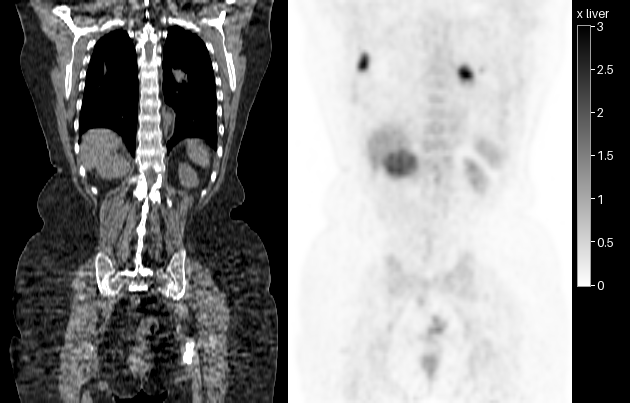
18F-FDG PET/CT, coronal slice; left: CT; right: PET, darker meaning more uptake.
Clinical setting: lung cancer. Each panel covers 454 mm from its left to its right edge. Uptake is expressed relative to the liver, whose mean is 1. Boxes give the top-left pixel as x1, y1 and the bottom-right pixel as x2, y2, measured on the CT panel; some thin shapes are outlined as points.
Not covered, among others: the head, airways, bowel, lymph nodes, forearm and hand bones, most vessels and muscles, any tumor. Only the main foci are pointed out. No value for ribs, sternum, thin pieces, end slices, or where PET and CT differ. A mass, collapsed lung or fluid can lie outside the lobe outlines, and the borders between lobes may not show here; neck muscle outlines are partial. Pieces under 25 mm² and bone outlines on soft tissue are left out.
The plane lies in the back part of the trunk.
[{"structure": "left kidney", "location": "x1=178 y1=162 x2=198 y2=186"}, {"structure": "liver", "location": "x1=81 y1=128 x2=121 y2=171", "uptake": "here 1.0 times the whole liver's mean"}, {"structure": "left lower lobe", "location": "x1=162 y1=56 x2=216 y2=149", "uptake": "mean uptake 0.3 times the liver's"}, {"structure": "right lower lobe", "location": "x1=79 y1=47 x2=137 y2=155", "uptake": "mean uptake 0.3 times the liver's"}, {"structure": "left upper lobe", "location": "x1=164 y1=25 x2=213 y2=74", "uptake": "mean uptake 0.3 times the liver's"}, {"structure": "right upper lobe", "location": "x1=94 y1=31 x2=131 y2=52", "uptake": "mean uptake 0.3 times the liver's"}, {"structure": "spleen", "location": "x1=186 y1=141 x2=210 y2=168", "uptake": "mean uptake 0.7 times the liver's"}, {"structure": "aorta", "location": "x1=164 y1=106 x2=174 y2=130"}, {"structure": "left deep back muscles", "location": "x1=143 y1=200 x2=185 y2=261 and x1=151 y1=3 x2=166 y2=27", "uptake": "mean uptake 0.2 times the liver's"}, {"structure": "right deep back muscles", "location": "x1=98 y1=194 x2=138 y2=268 and x1=128 y1=6 x2=144 y2=30", "uptake": "mean uptake 0.3 times the liver's"}, {"structure": "left gluteus maximus", "location": "x1=192 y1=266 x2=229 y2=402", "uptake": "mean uptake 0.2 times the liver's"}, {"structure": "right gluteus maximus", "location": "x1=59 y1=259 x2=99 y2=402", "uptake": "mean uptake 0.2 times the liver's"}, {"structure": "left gluteus medius", "location": "x1=187 y1=259 x2=195 y2=277"}, {"structure": "left ilium", "location": "x1=167 y1=250 x2=185 y2=299", "uptake": "mean uptake 0.5 times the liver's"}, {"structure": "left ischium", "location": "x1=183 y1=341 x2=193 y2=365"}, {"structure": "right ilium", "location": "x1=96 y1=253 x2=112 y2=293", "uptake": "mean uptake 0.6 times the liver's"}, {"structure": "sacrum", "location": "x1=106 y1=259 x2=172 y2=296", "uptake": "mean uptake 0.5 times the liver's"}, {"structure": "left scapula", "location": "outline 220,12 224,12 224,21 222,22 222,33 224,37 224,49 226,50 226,52 227,53 230,53 230,55 232,59 232,65 234,69 234,74 235,75 235,86 234,87 234,90 231,90 231,84 230,83 230,78 228,74 228,66 227,65 227,62 226,61 226,59 225,58 225,50 223,46 223,37 222,36 222,34 220,33 220,31 219,30 217,30 217,28 216,27 214,27 214,25 213,24 210,24 210,19 217,19 218,18 218,16 220,15 and x1=225 y1=0 x2=237 y2=5", "uptake": "mean uptake 0.2 times the liver's"}, {"structure": "right scapula", "location": "outline 56,6 67,6 71,21 78,28 98,28 98,30 90,30 89,33 83,33 74,44 69,96 66,96 65,81 67,66 72,58 75,37 67,22 63,21 53,11", "uptake": "mean uptake 0.4 times the liver's"}, {"structure": "vertebrae (parts of 17 levels)", "location": "x1=145 y1=0 x2=148 y2=5 and x1=146 y1=9 x2=148 y2=18 and x1=161 y1=19 x2=164 y2=24 and x1=143 y1=25 x2=153 y2=33 and x1=135 y1=31 x2=147 y2=43 and x1=149 y1=31 x2=160 y2=40 and x1=141 y1=44 x2=145 y2=61 and x1=152 y1=47 x2=157 y2=61 and x1=140 y1=62 x2=157 y2=77 and x1=141 y1=78 x2=157 y2=90 and x1=141 y1=91 x2=159 y2=105 and x1=139 y1=106 x2=159 y2=118 and x1=138 y1=119 x2=160 y2=133 and x1=138 y1=134 x2=162 y2=152 and x1=138 y1=153 x2=164 y2=171 and x1=132 y1=172 x2=146 y2=199 and x1=155 y1=175 x2=161 y2=186 and x1=134 y1=184 x2=139 y2=196 and x1=150 y1=191 x2=154 y2=199 and x1=156 y1=191 x2=159 y2=202 and x1=142 y1=200 x2=148 y2=215 and x1=167 y1=200 x2=170 y2=205 and x1=138 y1=216 x2=145 y2=230 and x1=138 y1=231 x2=142 y2=246 and x1=136 y1=247 x2=140 y2=258", "uptake": "mean uptake 0.7 times the liver's"}, {"structure": "right ribs", "location": "x1=105 y1=19 x2=123 y2=27 and x1=129 y1=31 x2=134 y2=36 and x1=87 y1=41 x2=93 y2=49 and x1=135 y1=44 x2=140 y2=52 and x1=83 y1=56 x2=89 y2=65 and x1=138 y1=59 x2=140 y2=65 and x1=80 y1=72 x2=84 y2=77 and x1=79 y1=81 x2=83 y2=90 and x1=77 y1=100 x2=80 y2=111 and x1=75 y1=119 x2=77 y2=130 and x1=75 y1=144 x2=77 y2=152 and x1=80 y1=166 x2=83 y2=174 and x1=91 y1=187 x2=96 y2=193"}, {"structure": "left ribs", "location": "x1=168 y1=19 x2=198 y2=30 and x1=162 y1=31 x2=166 y2=36 and x1=206 y1=44 x2=213 y2=52 and x1=157 y1=44 x2=160 y2=52 and x1=157 y1=59 x2=160 y2=65 and x1=212 y1=62 x2=217 y2=71 and x1=216 y1=78 x2=220 y2=86 and x1=217 y1=91 x2=222 y2=99 and x1=217 y1=106 x2=221 y2=115 and x1=220 y1=125 x2=223 y2=133 and x1=218 y1=147 x2=222 y2=155 and x1=212 y1=172 x2=215 y2=180 and x1=202 y1=191 x2=205 y2=196"}]
A focus of increased uptake lies in the left lung field, in or next to the left lower lobe, at x1=170 y1=66 x2=184 y2=80; peak above 3 times the liver's mean, the top of the scale. There is a focus of increased uptake in the chest, right of the midline, next to the right scapula (peak uptake 2.8 times the liver's mean), at x1=72 y1=53 x2=80 y2=71.